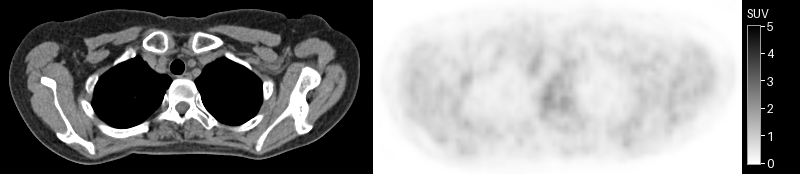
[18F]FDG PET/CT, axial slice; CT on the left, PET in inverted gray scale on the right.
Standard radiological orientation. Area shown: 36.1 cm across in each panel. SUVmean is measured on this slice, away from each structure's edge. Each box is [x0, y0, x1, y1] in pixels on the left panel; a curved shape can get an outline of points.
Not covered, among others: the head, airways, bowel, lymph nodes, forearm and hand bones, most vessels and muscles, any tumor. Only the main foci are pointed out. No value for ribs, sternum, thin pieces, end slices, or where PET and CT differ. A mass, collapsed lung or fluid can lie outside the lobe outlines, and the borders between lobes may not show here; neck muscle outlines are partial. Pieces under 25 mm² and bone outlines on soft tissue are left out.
Chest.
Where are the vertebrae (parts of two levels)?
At [170, 80, 196, 93] and outline 170,90 181,98 191,98 196,108 208,118 211,128 206,128 194,117 186,117 190,108 186,100 174,104 174,111 182,122 157,120 158,115 169,106.
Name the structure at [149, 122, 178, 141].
Right deep back muscles, SUVmean 0.6.
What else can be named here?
Left deep back muscles: [185, 121, 210, 140]; SUVmean 0.9
Right clavicle: [143, 32, 167, 52]; SUVmean 0.7
Right upper lobe: [92, 58, 170, 127]; SUVmean 0.4
Left upper lobe: [196, 59, 261, 124]; SUVmean 0.4
Left clavicle: [192, 33, 222, 51]; SUVmean 0.5
Right scapula: outline 43,77 55,82 57,101 63,114 73,130 92,143 92,152 77,142 66,142 58,137 57,134 64,132 66,126 55,104 52,89 41,81
Left ribs: [226, 53, 250, 69] and [263, 82, 272, 98] and [196, 96, 217, 124] and [234, 116, 261, 130]
Left scapula: outline 306,67 314,69 320,77 319,83 305,95 310,129 297,132 293,119 288,116 268,131 257,150 261,136 287,108 290,93; SUVmean 1.1
Right ribs: [114, 50, 135, 64] and [86, 76, 98, 92] and [82, 101, 93, 117] and outline 151,120 144,131 124,137 106,134 100,127 102,125 103,127 124,130